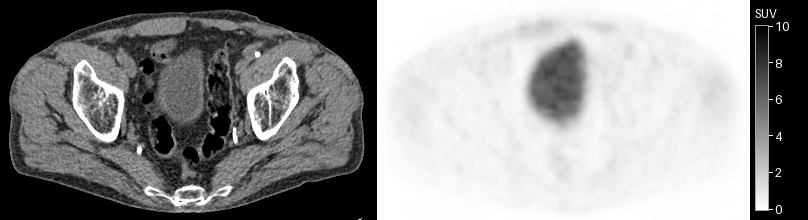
[18F]FDG PET/CT, axial slice; CT on the left, PET in inverted gray scale on the right.
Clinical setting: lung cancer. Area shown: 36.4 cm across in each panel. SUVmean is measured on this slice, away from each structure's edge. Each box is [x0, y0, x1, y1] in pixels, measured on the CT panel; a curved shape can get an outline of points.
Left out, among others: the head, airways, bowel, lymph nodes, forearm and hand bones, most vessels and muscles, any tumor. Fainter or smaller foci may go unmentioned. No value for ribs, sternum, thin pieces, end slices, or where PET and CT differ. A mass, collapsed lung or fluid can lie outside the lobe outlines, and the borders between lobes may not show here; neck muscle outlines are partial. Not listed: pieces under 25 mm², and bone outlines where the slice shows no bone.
Pelvic level.
[{"structure": "urinary bladder", "location": "[159, 48, 203, 109]", "uptake": "peak SUV 7.4 in this picture"}, {"structure": "left external iliac artery", "location": "[244, 45, 260, 59]"}, {"structure": "right external iliac artery", "location": "[116, 49, 127, 62]"}, {"structure": "left external iliac vein", "location": "[234, 58, 247, 73]"}, {"structure": "right external iliac vein", "location": "[124, 57, 135, 76]"}, {"structure": "left gluteus maximus", "location": "outline 335,142 344,142 347,146 346,157 340,164 295,171 253,193 234,194 276,155", "uptake": "SUVmean 0.5"}, {"structure": "right gluteus maximus", "location": "outline 24,138 89,155 126,175 141,189 143,196 130,197 117,188 78,174 36,167 27,161 22,150", "uptake": "SUVmean 0.5"}, {"structure": "left gluteus medius", "location": "[279, 69, 355, 148]", "uptake": "SUVmean 0.9"}, {"structure": "right gluteus medius", "location": "[16, 74, 63, 144]", "uptake": "SUVmean 0.8"}, {"structure": "left gluteus minimus", "location": "outline 308,66 318,66 323,71 320,97 295,127 282,131 304,94", "uptake": "SUVmean 0.8"}, {"structure": "right gluteus minimus", "location": "outline 50,68 58,68 63,74 64,96 86,126 86,133 70,127 50,104 45,91 45,75", "uptake": "SUVmean 0.7"}, {"structure": "left iliopsoas", "location": "[242, 40, 309, 85]", "uptake": "SUVmean 0.7"}, {"structure": "right iliopsoas", "location": "[61, 45, 124, 85]", "uptake": "SUVmean 0.8"}, {"structure": "left ilium", "location": "[247, 57, 298, 139]", "uptake": "SUVmean 0.5"}, {"structure": "right ilium", "location": "[73, 61, 123, 141]", "uptake": "SUVmean 0.5"}, {"structure": "sacrum", "location": "[145, 185, 230, 205]", "uptake": "SUVmean 0.5"}]